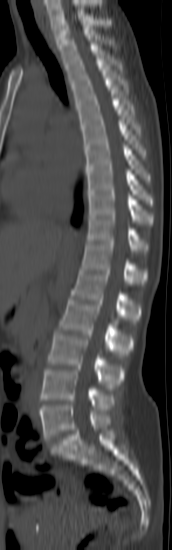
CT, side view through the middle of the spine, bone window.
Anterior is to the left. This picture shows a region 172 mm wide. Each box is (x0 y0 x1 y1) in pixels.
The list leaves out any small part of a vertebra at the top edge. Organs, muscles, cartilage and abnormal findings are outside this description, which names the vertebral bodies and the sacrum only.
Vertebral bodies, top to bottom:
- C7: (46 0 61 9) (only partly shown)
- T1: (50 15 63 25)
- T2: (55 30 68 44)
- T3: (62 45 77 64)
- T4: (68 65 86 84)
- T5: (73 85 93 101)
- T6: (78 105 100 124)
- T7: (82 125 107 144)
- T8: (85 145 109 169)
- T9: (88 170 112 190)
- T10: (89 195 114 214)
- T11: (88 220 114 239)
- T12: (82 245 111 269)
- L1: (75 275 105 299)
- L2: (62 303 98 331)
- L3: (49 335 87 364)
- L4: (41 370 77 399)
- L5: (41 405 73 435)
- Sacrum and coccyx: (51 430 148 534)